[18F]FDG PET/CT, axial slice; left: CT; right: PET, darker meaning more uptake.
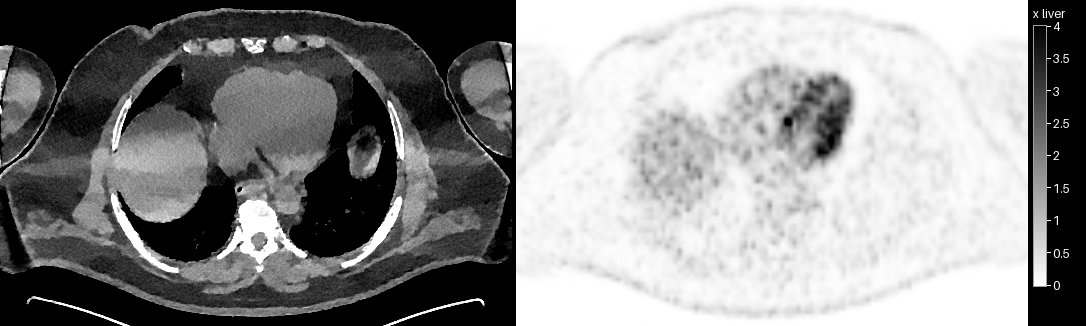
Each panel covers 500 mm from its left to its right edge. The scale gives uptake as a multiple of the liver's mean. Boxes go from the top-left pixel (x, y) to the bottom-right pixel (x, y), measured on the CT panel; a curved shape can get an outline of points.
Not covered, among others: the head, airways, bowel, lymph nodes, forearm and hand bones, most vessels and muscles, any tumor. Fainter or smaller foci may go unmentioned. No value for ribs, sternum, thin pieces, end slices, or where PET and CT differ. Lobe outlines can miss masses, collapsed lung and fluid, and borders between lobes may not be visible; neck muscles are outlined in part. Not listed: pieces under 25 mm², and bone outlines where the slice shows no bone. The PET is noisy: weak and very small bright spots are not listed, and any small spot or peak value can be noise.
Lower chest and upper abdomen.
Structures:
Liver: (115, 105) to (208, 222)
Left lower lobe: (290, 111) to (397, 256)
Right lower lobe: (124, 184) to (235, 262)
Right middle lobe: outline (166, 66) (177, 68) (177, 79) (154, 101) (124, 122) (133, 100)
Left upper lobe: (353, 71) to (386, 124); mean uptake 0.1 times the liver's
Myocardium: outline (309, 78) (323, 79) (333, 86) (337, 95) (336, 123) (327, 151) (316, 165) (305, 171) (286, 172) (264, 154) (261, 135) (264, 124) (281, 98); mean uptake 2.3 times the liver's
Right atrium: (206, 119) to (256, 166); mean uptake 0.9 times the liver's
Left ventricle: (274, 87) to (330, 163); mean uptake 2.2 times the liver's
Right ventricle: (215, 69) to (308, 140); mean uptake 1.1 times the liver's
Aorta: (276, 186) to (300, 213); mean uptake 0.8 times the liver's
Inferior vena cava: (221, 161) to (246, 171)
Left deep back muscles: (266, 255) to (313, 283); mean uptake 0.2 times the liver's
Right deep back muscles: (209, 255) to (254, 280); mean uptake 0.3 times the liver's
Sternum: (246, 41) to (263, 52)
Vertebrae (parts of two levels): (239, 201) to (277, 248) and (242, 249) to (274, 263); mean uptake 0.6 times the liver's
Right ribs: (112, 101) to (130, 154) and outline (112, 196) (131, 229) (142, 241) (145, 251) (160, 263) (176, 267) (179, 271) (160, 268) (135, 248) (118, 222) and (214, 229) to (242, 260)
Left ribs: outline (388, 104) (393, 107) (402, 133) (402, 151) (404, 152) (402, 161) (398, 157) (395, 145) (394, 129) (392, 128) and outline (397, 199) (400, 201) (399, 209) (384, 238) (353, 265) (345, 268) (340, 266) (365, 252) and (276, 228) to (308, 258)